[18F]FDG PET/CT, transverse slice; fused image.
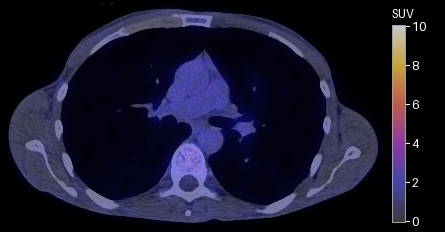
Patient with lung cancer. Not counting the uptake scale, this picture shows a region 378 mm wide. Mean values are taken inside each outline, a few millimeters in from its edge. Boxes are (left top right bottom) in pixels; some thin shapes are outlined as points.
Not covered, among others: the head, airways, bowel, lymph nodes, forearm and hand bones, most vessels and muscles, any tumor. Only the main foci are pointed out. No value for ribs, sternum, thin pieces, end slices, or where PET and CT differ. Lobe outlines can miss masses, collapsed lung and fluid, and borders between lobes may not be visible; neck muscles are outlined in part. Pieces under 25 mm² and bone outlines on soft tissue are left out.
Thoracic level.
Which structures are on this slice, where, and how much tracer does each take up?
Lower lobe of the left lung, (210 126 312 203), mean SUV 0.5. Lower lobe of the right lung (71 124 190 198): mean SUV 0.4. The upper lobe of the left lung is at (205 28 324 156), mean SUV 0.4. Upper lobe of the right lung (62 27 209 156): mean SUV 0.4. The aorta is at (176 60 207 92) and (198 127 223 153), mean SUV 1.9. The pulmonary artery is at (161 76 229 118) and (239 124 254 133), mean SUV 1.9. The left paraspinal muscles are at (193 199 234 218), mean SUV 1.0. Right paraspinal muscles, (142 197 183 216), mean SUV 0.8. Left scapula: outline 352,146 358,149 359,155 342,162 335,170 330,181 308,196 307,194 311,189 321,186 328,180 347,149. Right scapula at outline 31,140 38,140 42,144 50,169 60,181 75,191 75,195 69,193 51,174 44,156 39,151 31,150 26,146 26,143. The sternum is at (178 14 211 26). Vertebra (158 144 218 200): mean SUV 2.3. Right ribs: (90 28 127 55) and (58 85 66 99) and (56 120 61 138) and (64 154 73 176) and (87 190 117 207). Left ribs at (270 34 303 56) and (321 82 329 96) and (324 117 329 132) and (310 156 320 175) and (258 194 294 212).